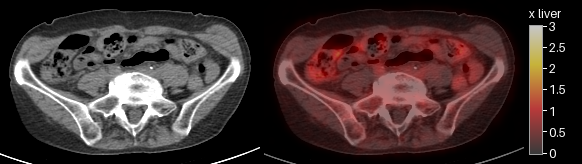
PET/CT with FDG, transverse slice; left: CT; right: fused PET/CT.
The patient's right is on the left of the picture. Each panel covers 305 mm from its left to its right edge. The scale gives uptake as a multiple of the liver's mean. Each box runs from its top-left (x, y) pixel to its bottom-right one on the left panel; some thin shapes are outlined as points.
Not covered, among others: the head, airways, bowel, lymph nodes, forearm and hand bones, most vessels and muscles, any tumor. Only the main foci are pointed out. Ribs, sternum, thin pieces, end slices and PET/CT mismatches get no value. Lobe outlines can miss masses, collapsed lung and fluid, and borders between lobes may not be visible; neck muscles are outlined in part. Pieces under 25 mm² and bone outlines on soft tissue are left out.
The slice passes through the pelvis.
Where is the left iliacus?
At (189, 90) to (201, 97).
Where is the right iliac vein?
At (108, 68) to (118, 77).
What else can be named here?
Right gluteus medius: outline (27, 88) (47, 97) (63, 109) (74, 121) (76, 130) (68, 129) (44, 112) (29, 96); mean uptake 0.3 times the liver's
Left psoas: (160, 64) to (186, 87); mean uptake 0.4 times the liver's
Left gluteus medius: outline (227, 85) (227, 91) (221, 100) (202, 119) (194, 121) (199, 107); mean uptake 0.3 times the liver's
Sacrum: (88, 84) to (175, 135); mean uptake 0.6 times the liver's
Left iliac vein: (138, 66) to (159, 78)
Vertebra: (116, 73) to (159, 87)
Right deep back muscles: (102, 125) to (129, 148); mean uptake 0.3 times the liver's
Right iliac artery: (102, 62) to (116, 72)
Right ilium: outline (21, 59) (27, 61) (31, 73) (46, 87) (86, 107) (89, 116) (99, 128) (99, 139) (90, 145) (86, 143) (75, 119) (63, 106) (42, 92) (17, 81) (15, 67); mean uptake 0.5 times the liver's
Right psoas: (79, 70) to (107, 92); mean uptake 0.4 times the liver's
Left deep back muscles: (140, 124) to (174, 146); mean uptake 0.3 times the liver's
Right iliacus: (61, 92) to (77, 98)
Left ilium: outline (233, 59) (239, 63) (238, 75) (197, 107) (186, 134) (176, 131) (173, 126) (184, 104) (214, 85); mean uptake 0.4 times the liver's
Left iliac artery: (150, 66) to (159, 73)